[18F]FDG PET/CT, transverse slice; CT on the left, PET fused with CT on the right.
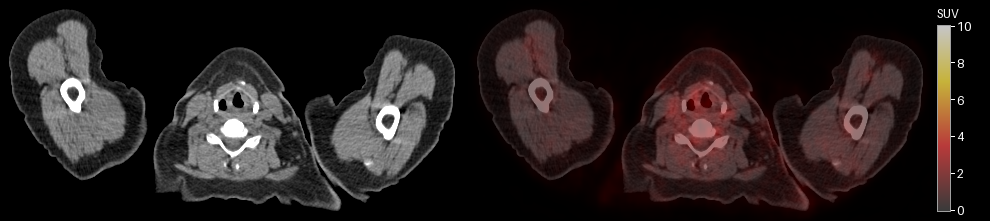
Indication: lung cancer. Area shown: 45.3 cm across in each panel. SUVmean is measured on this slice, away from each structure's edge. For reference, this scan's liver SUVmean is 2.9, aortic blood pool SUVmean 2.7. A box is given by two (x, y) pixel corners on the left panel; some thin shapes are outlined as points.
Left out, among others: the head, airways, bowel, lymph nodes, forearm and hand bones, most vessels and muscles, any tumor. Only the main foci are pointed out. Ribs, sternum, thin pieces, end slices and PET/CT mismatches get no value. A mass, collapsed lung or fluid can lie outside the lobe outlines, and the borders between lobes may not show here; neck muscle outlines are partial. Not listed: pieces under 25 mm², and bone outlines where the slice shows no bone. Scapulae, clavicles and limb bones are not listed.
Level of the middle cervical spine.
The left deep back muscles (part) are at (240, 154)-(260, 173), SUVmean 1.0. Right deep back muscles (part): (203, 157)-(219, 168). Cervical vertebrae (parts of two levels): (225, 120)-(244, 136) and (206, 134)-(259, 156).